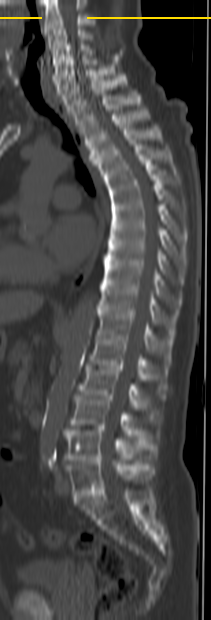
The yellow line on this side view shows where the following axial slice lies.
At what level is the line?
Level: C2.
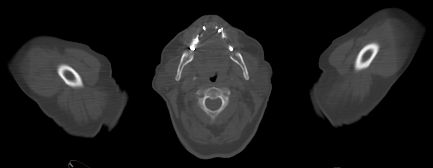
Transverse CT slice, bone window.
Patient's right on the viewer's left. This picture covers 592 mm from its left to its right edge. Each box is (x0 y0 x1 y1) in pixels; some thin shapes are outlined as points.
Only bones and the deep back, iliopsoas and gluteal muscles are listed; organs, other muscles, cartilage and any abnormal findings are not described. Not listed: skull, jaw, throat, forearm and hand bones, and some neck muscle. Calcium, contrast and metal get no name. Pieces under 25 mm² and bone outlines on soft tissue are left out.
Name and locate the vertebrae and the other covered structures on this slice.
C2 vertebra: (196 87 229 120). The left humerus is at (354 42 379 70). Right humerus: (58 64 83 87).